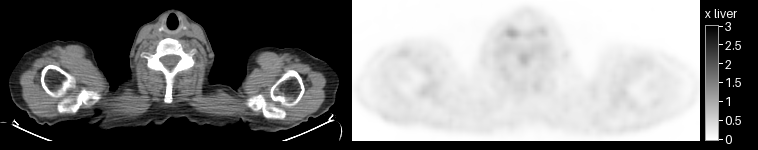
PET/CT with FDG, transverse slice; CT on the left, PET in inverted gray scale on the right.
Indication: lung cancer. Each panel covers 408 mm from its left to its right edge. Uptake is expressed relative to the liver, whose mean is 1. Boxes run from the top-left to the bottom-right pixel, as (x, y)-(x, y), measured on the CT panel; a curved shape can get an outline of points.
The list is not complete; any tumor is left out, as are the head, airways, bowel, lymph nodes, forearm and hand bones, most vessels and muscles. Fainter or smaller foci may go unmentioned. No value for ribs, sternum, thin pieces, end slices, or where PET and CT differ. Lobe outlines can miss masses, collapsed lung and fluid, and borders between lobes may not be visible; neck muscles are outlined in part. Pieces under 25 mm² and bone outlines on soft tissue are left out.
Lower neck.
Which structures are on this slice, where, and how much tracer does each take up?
Structures:
- Left deep back muscles (part): (176, 75)-(194, 96); mean uptake 0.5 times the liver's
- Right deep back muscles (part): (142, 73)-(162, 95); mean uptake 0.4 times the liver's
- Left clavicle: (249, 96)-(262, 109)
- Right clavicle: (82, 91)-(97, 102)
- Left humerus: (270, 71)-(303, 106); mean uptake 0.2 times the liver's
- Right humerus: (41, 65)-(73, 98); mean uptake 0.2 times the liver's
- Left scapula: (261, 95)-(284, 117)
- Right scapula: (59, 93)-(82, 110)
- Vertebrae (parts of three levels): (160, 39)-(177, 45) and outline (160, 45) (165, 49) (179, 45) (184, 53) (195, 50) (191, 56) (192, 65) (178, 70) (171, 81) (167, 81) (164, 72) (150, 67) (148, 59) (142, 56) (143, 53) (155, 54) and (165, 82)-(171, 102)